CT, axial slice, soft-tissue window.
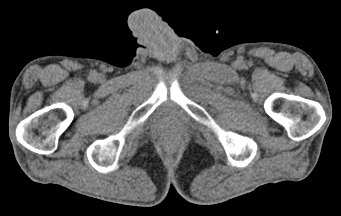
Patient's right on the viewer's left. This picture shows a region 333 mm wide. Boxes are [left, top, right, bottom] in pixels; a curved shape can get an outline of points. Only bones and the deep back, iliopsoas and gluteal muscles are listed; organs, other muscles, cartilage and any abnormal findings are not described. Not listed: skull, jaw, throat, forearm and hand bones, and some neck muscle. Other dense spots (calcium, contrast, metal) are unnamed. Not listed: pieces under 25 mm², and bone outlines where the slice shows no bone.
Pelvis.
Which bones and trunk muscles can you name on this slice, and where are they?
Left ischium and pubis at outline 172,79 178,80 182,93 201,106 223,131 247,137 256,143 256,153 247,165 231,164 217,137 171,99 169,86. The right ischium and pubis are at outline 159,82 165,86 165,99 125,136 115,170 96,170 88,161 86,149 97,140 118,134 132,111 152,95. Left femur: [264, 92, 325, 140]. Right femur: [16, 102, 73, 153]. The left gluteus maximus is at [194, 149, 306, 200]. The right gluteus maximus is at [31, 160, 152, 197]. Left iliopsoas muscle at [253, 69, 280, 89]. Right iliopsoas muscle at [57, 80, 83, 102].